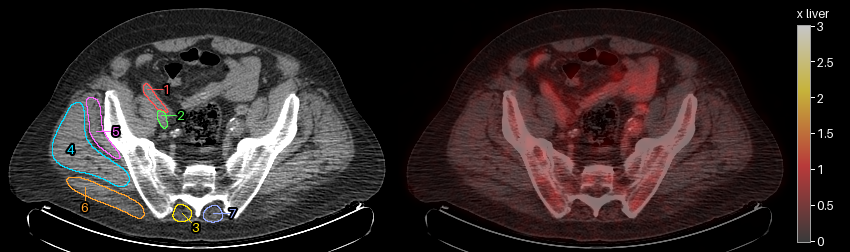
PET/CT with FDG, transverse slice; left: CT; right: fused PET/CT.
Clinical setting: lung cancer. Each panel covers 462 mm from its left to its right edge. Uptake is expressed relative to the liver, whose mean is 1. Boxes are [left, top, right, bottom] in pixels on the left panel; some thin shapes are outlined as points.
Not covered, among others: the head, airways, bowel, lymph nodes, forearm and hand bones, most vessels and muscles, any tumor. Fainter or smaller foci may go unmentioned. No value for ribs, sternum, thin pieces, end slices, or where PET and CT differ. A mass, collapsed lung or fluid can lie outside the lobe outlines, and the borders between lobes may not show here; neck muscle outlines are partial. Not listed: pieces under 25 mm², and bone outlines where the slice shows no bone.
The slice passes through the pelvis.
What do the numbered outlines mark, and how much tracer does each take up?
1: right iliac artery
2: right iliac vein
3: right deep back muscles, mean uptake 0.3 times the liver's
4: right gluteus medius, mean uptake 0.2 times the liver's
5: right gluteus minimus, mean uptake 0.3 times the liver's
6: right gluteus maximus, mean uptake 0.2 times the liver's
7: left deep back muscles, mean uptake 0.3 times the liver's
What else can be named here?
Left iliac artery: [236, 105, 247, 113]
Left iliac vein: [231, 120, 243, 136]
Left gluteus maximus: outline 309,183 316,183 300,194 289,208 264,215 254,213 262,202; mean uptake 0.2 times the liver's
Left gluteus medius: [265, 105, 349, 190]; mean uptake 0.2 times the liver's
Left gluteus minimus: outline 307,97 314,98 321,104 311,135 299,150 281,157 282,150 299,131 300,106; mean uptake 0.2 times the liver's
Left iliopsoas: [245, 79, 295, 137]; mean uptake 0.2 times the liver's
Right iliopsoas: [100, 80, 155, 137]; mean uptake 0.2 times the liver's
Left ilium: outline 292,94 298,100 295,133 273,159 250,201 236,217 231,217 225,207 237,190 244,172 247,150 243,141 257,140 268,134 276,125 286,100; mean uptake 0.5 times the liver's
Right ilium: outline 109,91 113,91 116,96 127,128 135,137 150,142 148,157 155,183 171,208 163,217 155,216 143,200 123,155 106,135 105,95; mean uptake 0.5 times the liver's
Sacrum: [149, 143, 246, 215]; mean uptake 0.5 times the liver's